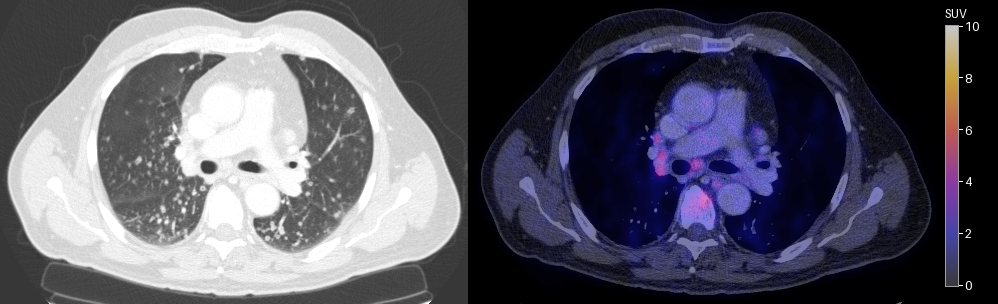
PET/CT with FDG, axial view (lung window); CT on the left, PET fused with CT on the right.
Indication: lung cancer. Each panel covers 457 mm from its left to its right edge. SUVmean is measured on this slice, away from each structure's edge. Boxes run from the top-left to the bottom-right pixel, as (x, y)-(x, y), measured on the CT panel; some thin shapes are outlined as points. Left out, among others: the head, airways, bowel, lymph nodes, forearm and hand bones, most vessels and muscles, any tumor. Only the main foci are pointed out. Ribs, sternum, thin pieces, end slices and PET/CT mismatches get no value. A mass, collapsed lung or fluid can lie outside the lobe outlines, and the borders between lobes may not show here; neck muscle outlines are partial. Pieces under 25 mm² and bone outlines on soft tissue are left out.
Chest.
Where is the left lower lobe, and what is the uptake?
At (254, 194)-(340, 251); SUVmean 0.8.
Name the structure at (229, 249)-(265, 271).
Left deep back muscles, SUVmean 0.6.
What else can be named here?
Pulmonary artery: outline (252, 88) (273, 92) (266, 137) (286, 170) (293, 174) (297, 183) (294, 193) (275, 179) (271, 169) (261, 162) (254, 145) (222, 156) (207, 156) (197, 151) (204, 141) (240, 119) (244, 97); SUVmean 1.8
Right upper lobe: (97, 52)-(225, 200); SUVmean 0.4
Left ribs: (307, 48)-(337, 67) and (363, 92)-(377, 130) and (360, 172)-(374, 210) and outline (338, 237) (339, 242) (323, 256) (313, 261) (304, 261) (315, 248)
Right lower lobe: (110, 175)-(211, 247); SUVmean 0.9
Left scapula: outline (404, 187) (410, 191) (407, 200) (390, 210) (372, 233) (347, 245) (353, 238) (368, 233) (374, 228) (378, 218) (394, 205)
Left upper lobe: (281, 54)-(373, 217); SUVmean 0.5
Right deep back muscles: (180, 246)-(217, 268); SUVmean 0.9
Vertebra: (209, 187)-(243, 229) and (205, 239)-(244, 258); SUVmean 2.5 away from the focus
Right ribs: (155, 43)-(179, 53) and (103, 68)-(123, 97) and (87, 131)-(96, 167) and (100, 203)-(123, 241)
Right scapula: outline (53, 177) (60, 181) (70, 210) (81, 221) (101, 231) (107, 239) (81, 224) (69, 212) (62, 197) (48, 186) (48, 181)
Aorta: (201, 86)-(240, 124) and (246, 183)-(277, 214); SUVmean 1.7
Sternum: (228, 37)-(261, 51)
A focus of increased uptake lies at the edge of the spine, at (228, 191)-(239, 206); peak SUV 4.8 in this picture. A focus of increased uptake lies in the chest, right of the midline, next to the right lower lobe and the right upper lobe, at (184, 163)-(192, 176); peak SUV 4.6 in this picture. There is a focus of increased uptake in the chest, near the midline, next to the pulmonary artery (peak SUV 4.1 in this picture), at (219, 160)-(228, 169). At the edge of a vertebra, degenerative change or muscle can take up FDG; infection, inflammation or a tumor can look the same.